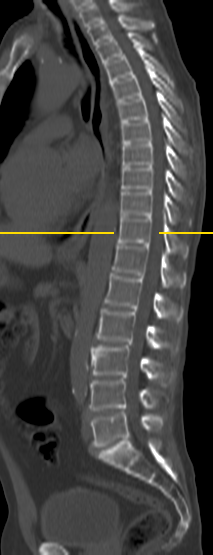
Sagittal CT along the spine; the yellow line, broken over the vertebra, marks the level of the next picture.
The slice is at T11.
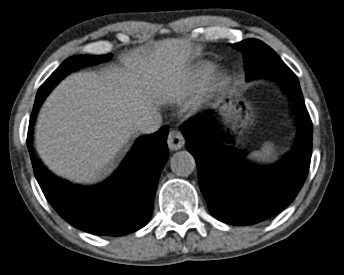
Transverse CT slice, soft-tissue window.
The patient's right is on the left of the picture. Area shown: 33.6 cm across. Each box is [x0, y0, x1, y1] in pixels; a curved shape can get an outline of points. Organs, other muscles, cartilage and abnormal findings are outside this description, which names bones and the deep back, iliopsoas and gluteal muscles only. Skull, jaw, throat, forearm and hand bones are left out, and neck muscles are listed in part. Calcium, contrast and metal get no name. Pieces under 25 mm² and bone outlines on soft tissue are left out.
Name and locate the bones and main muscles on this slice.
[{"structure": "T11 vertebra", "location": "[156, 179, 206, 238]"}, {"structure": "left 7th rib", "location": "[282, 54, 301, 76]"}, {"structure": "left 8th rib", "location": "[305, 99, 317, 124]"}, {"structure": "left 9th rib", "location": "[310, 151, 318, 179]"}, {"structure": "left 10th rib", "location": "[265, 208, 292, 230]"}, {"structure": "left 11th rib", "location": "[200, 211, 229, 230]"}, {"structure": "right 7th rib", "location": "[34, 62, 57, 87]"}, {"structure": "right 8th rib", "location": "[21, 114, 29, 144]"}, {"structure": "right 9th rib", "location": "[31, 179, 49, 212]"}, {"structure": "right 10th rib", "location": "[81, 234, 107, 246]"}, {"structure": "right 11th rib", "location": "[135, 214, 159, 236]"}, {"structure": "left deep back muscles", "location": "[187, 230, 247, 250]"}, {"structure": "right deep back muscles", "location": "[118, 234, 180, 255]"}]